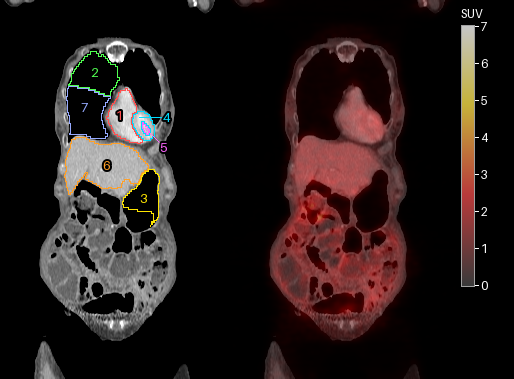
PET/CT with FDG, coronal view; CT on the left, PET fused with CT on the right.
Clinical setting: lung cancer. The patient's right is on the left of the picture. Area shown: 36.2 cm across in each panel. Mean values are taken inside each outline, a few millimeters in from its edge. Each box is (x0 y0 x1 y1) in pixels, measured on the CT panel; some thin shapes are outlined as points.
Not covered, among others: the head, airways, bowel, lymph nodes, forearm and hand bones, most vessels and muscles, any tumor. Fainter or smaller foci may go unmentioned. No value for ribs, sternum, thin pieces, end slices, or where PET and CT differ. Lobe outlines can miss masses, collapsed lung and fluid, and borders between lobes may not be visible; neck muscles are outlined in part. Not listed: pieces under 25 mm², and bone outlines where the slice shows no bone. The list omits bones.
The plane lies in the front part of the trunk.
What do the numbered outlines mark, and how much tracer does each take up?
1: right ventricle, SUVmean 1.4, similar to the liver
2: right upper lobe, SUVmean 0.3, well below the liver
3: stomach, SUVmean 0.4, well below the liver
4: myocardium
5: left ventricle
6: liver, SUVmean 1.6
7: right middle lobe, SUVmean 0.3, well below the liver
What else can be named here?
Right lower lobe: (69 135 73 138)
Left upper lobe: (120 51 158 123); SUVmean 0.3, well below the liver
Pancreas: (114 189 119 192)